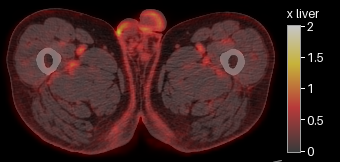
[18F]FDG PET/CT, axial slice; PET fused with CT.
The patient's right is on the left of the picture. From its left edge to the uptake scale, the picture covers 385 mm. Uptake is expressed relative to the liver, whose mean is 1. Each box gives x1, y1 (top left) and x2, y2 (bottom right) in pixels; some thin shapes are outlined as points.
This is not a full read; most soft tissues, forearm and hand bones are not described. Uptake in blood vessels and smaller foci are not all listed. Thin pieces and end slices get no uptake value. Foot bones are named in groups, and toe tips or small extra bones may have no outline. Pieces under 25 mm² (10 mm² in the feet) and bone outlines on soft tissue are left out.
Thighs.
Left gluteus maximus x1=197 y1=94 x2=241 y2=135: mean uptake 0.1 times the liver's. Right gluteus maximus x1=36 y1=95 x2=87 y2=138: mean uptake 0.1 times the liver's. Left femur x1=220 y1=48 x2=244 y2=75: mean uptake 0.1 times the liver's. The right femur is at x1=36 y1=47 x2=60 y2=74, mean uptake 0.2 times the liver's.
There is a focus of increased uptake between the thighs (peak uptake 1.4 times the liver's mean), at x1=115 y1=23 x2=128 y2=36.